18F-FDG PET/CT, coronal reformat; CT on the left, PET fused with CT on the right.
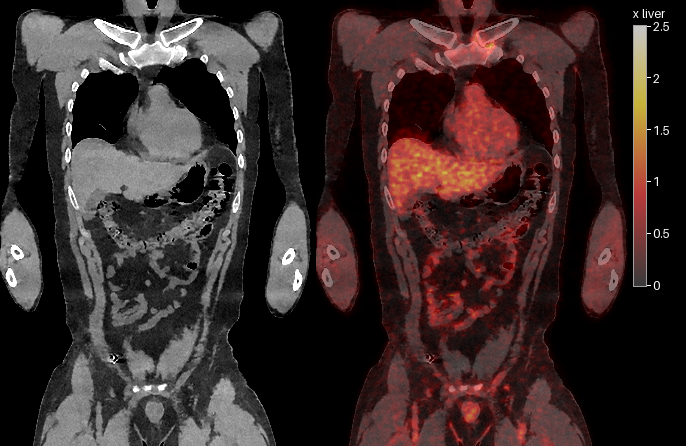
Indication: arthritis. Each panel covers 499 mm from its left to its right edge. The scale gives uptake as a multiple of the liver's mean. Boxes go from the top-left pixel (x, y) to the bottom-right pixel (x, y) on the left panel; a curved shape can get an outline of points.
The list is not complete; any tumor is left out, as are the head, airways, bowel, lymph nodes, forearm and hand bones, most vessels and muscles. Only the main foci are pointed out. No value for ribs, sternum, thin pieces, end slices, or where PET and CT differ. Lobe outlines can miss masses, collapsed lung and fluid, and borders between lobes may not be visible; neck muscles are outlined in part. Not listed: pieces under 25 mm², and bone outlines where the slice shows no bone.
The plane lies in the front part of the trunk.
The gallbladder is at (85, 189) to (104, 209) and (85, 211) to (90, 218), mean uptake 0.5 times the liver's. Liver (71, 137) to (193, 209): here 1.1 times the whole liver's mean. Right middle lobe, (71, 92) to (129, 143), mean uptake 0.2 times the liver's. Left upper lobe (155, 57) to (237, 150): mean uptake 0.2 times the liver's. The right upper lobe is at (77, 69) to (137, 100), mean uptake 0.2 times the liver's. Stomach, (135, 159) to (207, 208), mean uptake 0.2 times the liver's. The left thyroid lobe is at (154, 0) to (160, 10). Right thyroid lobe at (141, 0) to (148, 10). Myocardium at (171, 107) to (201, 145). Left ventricle, (179, 116) to (196, 145), mean uptake 0.8 times the liver's. The right ventricle is at (132, 87) to (198, 151), mean uptake 0.8 times the liver's. Left pubic bone near the pubic tubercle at (157, 384) to (165, 390). The right pubic bone near the pubic tubercle is at (143, 385) to (150, 389). Right superior pubic ramus at (133, 386) to (139, 391). Left clavicle, (160, 16) to (202, 44), mean uptake 0.4 times the liver's. The right clavicle is at (93, 17) to (139, 48), mean uptake 0.3 times the liver's. Sternum at (132, 40) to (171, 66). Right ribs: (119, 54) to (125, 63) and (99, 59) to (120, 74) and (82, 69) to (88, 78) and (72, 82) to (78, 90) and (68, 99) to (72, 110) and (65, 122) to (71, 135) and (65, 149) to (69, 161) and (68, 187) to (78, 209). Left ribs: (172, 44) to (185, 58) and (200, 55) to (206, 63) and (216, 72) to (222, 81) and (226, 87) to (231, 96) and (232, 107) to (237, 119) and (237, 130) to (241, 143) and (238, 155) to (242, 166) and (232, 192) to (238, 211).